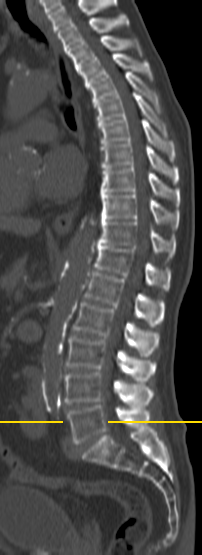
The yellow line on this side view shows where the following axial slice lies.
The line runs through the body of L5.
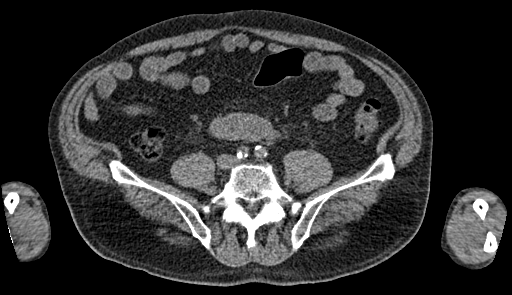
Axial CT, soft-tissue window.
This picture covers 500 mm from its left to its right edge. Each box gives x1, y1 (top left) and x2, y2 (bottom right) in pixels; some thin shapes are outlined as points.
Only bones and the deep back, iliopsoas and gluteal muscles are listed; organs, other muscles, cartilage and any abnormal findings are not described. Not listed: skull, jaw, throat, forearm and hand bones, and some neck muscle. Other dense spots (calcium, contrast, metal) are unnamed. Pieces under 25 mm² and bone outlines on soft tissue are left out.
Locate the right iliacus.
At x1=146 y1=179 x2=187 y2=197.
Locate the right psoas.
At x1=172 y1=154 x2=214 y2=189.
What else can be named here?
Left ilium: outline 386,153 390,154 393,164 393,177 341,190 324,201 311,222 308,237 295,250 291,240 292,228 300,220 308,202 360,178 381,154
Left gluteus medius: x1=314 y1=181 x2=385 y2=232
Left gluteus maximus: x1=331 y1=234 x2=347 y2=244
Right deep back muscles: x1=214 y1=222 x2=247 y2=263
Right ilium: outline 112,161 125,165 146,184 188,202 210,230 210,247 208,249 195,237 180,211 162,195 136,184 115,180 111,173
Right gluteus maximus: x1=163 y1=234 x2=190 y2=246
Left iliopsoas: x1=283 y1=151 x2=334 y2=197
L5 vertebra: outline 241,165 270,168 277,186 290,198 283,201 266,195 254,201 240,197 233,199 233,203 252,221 266,207 280,218 258,224 253,231 251,246 248,244 248,228 237,221 226,220 232,204 212,201 231,180 232,170
Left deep back muscles: x1=260 y1=227 x2=288 y2=263
Right gluteus medius: x1=120 y1=185 x2=187 y2=229
Sacrum: x1=291 y1=202 x2=300 y2=213 and x1=203 y1=205 x2=210 y2=212